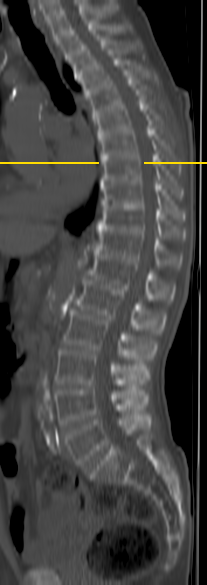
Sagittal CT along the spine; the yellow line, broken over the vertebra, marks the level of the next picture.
The line crosses the T8 vertebral body.
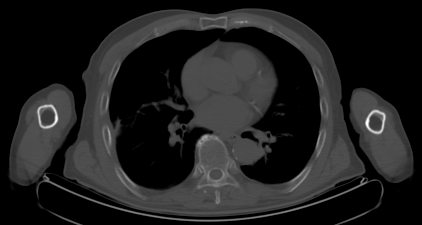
Transverse CT slice, bone window.
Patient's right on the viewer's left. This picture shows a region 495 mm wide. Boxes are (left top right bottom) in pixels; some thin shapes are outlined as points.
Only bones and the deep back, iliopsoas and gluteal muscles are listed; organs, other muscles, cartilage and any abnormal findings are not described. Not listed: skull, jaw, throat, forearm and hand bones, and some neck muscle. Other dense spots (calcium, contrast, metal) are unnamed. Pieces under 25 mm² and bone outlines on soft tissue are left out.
Anatomy:
- Part of T7: (215 190 219 203)
- T8 vertebra: (197 136 239 188)
- Left 4th rib: (271 27 298 46)
- Left 5th rib: (313 67 322 85)
- Left 6th rib: (320 99 327 117)
- Left 7th rib: (316 130 325 156)
- Left 8th rib: outline 310,164 310,169 304,179 295,188 288,191 287,183 294,179 and (230 163 235 171)
- Right 5th rib: (108 62 119 81)
- Right 6th rib: (100 94 107 114)
- Right 7th rib: (103 126 110 154)
- Right 8th rib: outline 113,161 137,187 136,191 141,197 132,192 122,182 115,171 112,164 and (195 166 201 175)
- Sternum: (199 16 227 28)
- Left humerus: (365 108 387 134)
- Right humerus: (36 103 58 129)
- Left deep back muscles: (222 188 254 202)
- Right deep back muscles: (181 189 213 203)